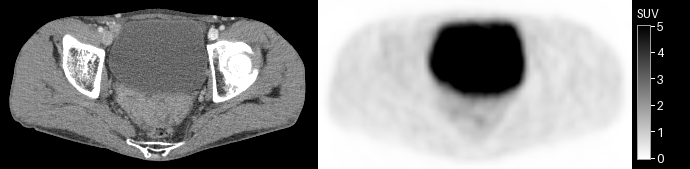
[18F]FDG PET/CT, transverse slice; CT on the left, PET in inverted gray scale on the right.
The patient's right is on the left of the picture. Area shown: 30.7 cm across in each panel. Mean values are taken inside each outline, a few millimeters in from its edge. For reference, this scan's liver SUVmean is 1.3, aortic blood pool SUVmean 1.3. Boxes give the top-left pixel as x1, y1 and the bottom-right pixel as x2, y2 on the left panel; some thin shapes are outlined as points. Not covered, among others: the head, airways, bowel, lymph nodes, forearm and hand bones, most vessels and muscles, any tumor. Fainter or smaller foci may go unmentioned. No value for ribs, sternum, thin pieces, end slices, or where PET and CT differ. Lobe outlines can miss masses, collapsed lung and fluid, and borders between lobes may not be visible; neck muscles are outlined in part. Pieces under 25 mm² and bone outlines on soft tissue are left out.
The slice passes through the pelvis.
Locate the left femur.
At x1=229 y1=55 x2=251 y2=73.
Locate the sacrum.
At x1=127 y1=140 x2=182 y2=153.
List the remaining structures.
Left gluteus maximus: x1=191 y1=101 x2=299 y2=146; SUVmean 0.6
Right iliopsoas: x1=52 y1=18 x2=99 y2=45; SUVmean 0.7
Right external iliac or femoral artery: x1=98 y1=26 x2=103 y2=33
Right gluteus minimus: x1=40 y1=41 x2=73 y2=89; SUVmean 0.7
Left iliopsoas: x1=223 y1=21 x2=260 y2=40; SUVmean 0.7
Left ilium and acetabulum: x1=207 y1=41 x2=257 y2=102; SUVmean 0.7
Left gluteus medius: x1=261 y1=58 x2=299 y2=103; SUVmean 0.6
Right ilium and acetabulum: x1=63 y1=35 x2=103 y2=97; SUVmean 0.9
Right external iliac or femoral vein: x1=101 y1=30 x2=111 y2=45
Right gluteus medius: x1=14 y1=49 x2=54 y2=105; SUVmean 0.7
Right gluteus maximus: outline 17,98 35,106 82,109 108,124 128,148 117,150 63,126 24,119 15,106; SUVmean 0.6
Left external iliac or femoral vein: x1=207 y1=29 x2=217 y2=40
Left gluteus minimus: x1=248 y1=49 x2=280 y2=94; SUVmean 0.6
There is increased uptake at x1=112 y1=24 x2=205 y2=94 (peak above SUV 5, the top of the scale).